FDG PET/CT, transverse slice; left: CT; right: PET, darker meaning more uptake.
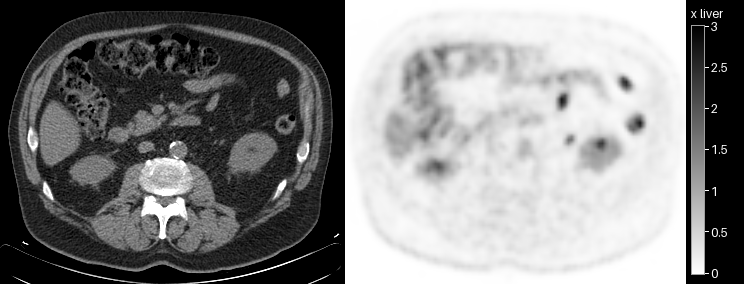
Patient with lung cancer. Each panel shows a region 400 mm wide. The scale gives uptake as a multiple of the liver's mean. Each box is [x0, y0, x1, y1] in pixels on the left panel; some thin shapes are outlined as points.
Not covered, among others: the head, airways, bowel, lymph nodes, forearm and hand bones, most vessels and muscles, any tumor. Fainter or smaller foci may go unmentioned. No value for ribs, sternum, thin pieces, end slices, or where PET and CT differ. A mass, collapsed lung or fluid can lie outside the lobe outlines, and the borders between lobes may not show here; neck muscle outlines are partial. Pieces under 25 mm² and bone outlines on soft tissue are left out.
Abdominal level.
Left kidney [229, 132, 277, 171]: about 1.1 x liver. The right kidney is at [70, 155, 114, 183], about 1.3 x liver. The liver is at [40, 101, 80, 165], here 0.9 times the whole liver's mean. Pancreas, [130, 110, 165, 135], about 0.7 x liver. Aorta, [169, 141, 186, 158], about 0.8 x liver. IVC at [138, 141, 153, 153]. Left paraspinal muscles, [169, 211, 234, 250], about 0.2 x liver. The right paraspinal muscles are at [95, 209, 157, 248], about 0.3 x liver. Left psoas muscle, [193, 168, 212, 200], about 0.2 x liver. Right psoas muscle [120, 166, 137, 198]: about 0.2 x liver. Vertebrae (parts of two levels), [152, 158, 184, 166] and [155, 192, 171, 194] and [141, 197, 154, 215] and [177, 198, 186, 217] and [149, 203, 178, 238], about 0.3 x liver. Right ribs at [28, 136, 36, 150] and [43, 183, 52, 199]. Left ribs: [298, 155, 306, 162] and [274, 181, 285, 198].
On PET there is increased uptake at [253, 141, 258, 146], in or next to the left kidney (up to 2.3 x liver).
There is increased uptake outside the named organs at [215, 96, 220, 105], [291, 120, 296, 126] and [277, 79, 282, 86] (brightest of these: up to 2.7 x liver).